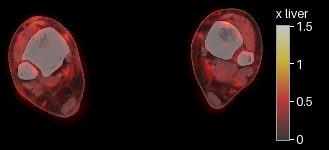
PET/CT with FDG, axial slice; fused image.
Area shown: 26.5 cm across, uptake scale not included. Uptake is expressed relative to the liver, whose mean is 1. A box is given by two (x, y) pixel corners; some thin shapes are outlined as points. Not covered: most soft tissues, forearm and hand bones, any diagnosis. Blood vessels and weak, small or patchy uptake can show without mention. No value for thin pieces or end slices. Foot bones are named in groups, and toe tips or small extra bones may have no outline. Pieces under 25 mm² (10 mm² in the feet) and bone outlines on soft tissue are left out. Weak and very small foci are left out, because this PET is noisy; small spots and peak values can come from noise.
Lower legs.
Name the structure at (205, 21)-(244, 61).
Left tibia, mean uptake 0.1 times the liver's.
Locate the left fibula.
At (237, 50)-(254, 66).
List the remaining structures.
Right fibula: (17, 61)-(36, 80); mean uptake 0.2 times the liver's
Right tibia: (22, 27)-(69, 75); mean uptake 0.1 times the liver's